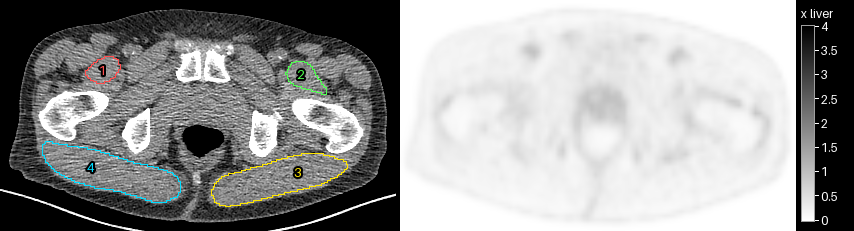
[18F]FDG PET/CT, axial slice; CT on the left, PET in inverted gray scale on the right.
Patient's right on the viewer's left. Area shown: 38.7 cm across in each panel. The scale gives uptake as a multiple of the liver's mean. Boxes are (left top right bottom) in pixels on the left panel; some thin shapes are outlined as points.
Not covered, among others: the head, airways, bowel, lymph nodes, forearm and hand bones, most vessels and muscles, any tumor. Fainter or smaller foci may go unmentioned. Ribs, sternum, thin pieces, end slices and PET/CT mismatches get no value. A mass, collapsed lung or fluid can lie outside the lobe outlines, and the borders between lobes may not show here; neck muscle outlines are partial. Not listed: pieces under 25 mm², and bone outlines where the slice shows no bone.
Pelvis.
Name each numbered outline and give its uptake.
1: right iliopsoas, mean uptake 0.2 times the liver's
2: left iliopsoas, mean uptake 0.2 times the liver's
3: left gluteus maximus, mean uptake 0.2 times the liver's
4: right gluteus maximus, mean uptake 0.2 times the liver's
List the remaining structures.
Left femoral artery: (278 49 286 58)
Right femoral artery: (124 44 132 54)
Left femoral vein: (268 52 277 60)
Left ischium: (250 109 278 157); mean uptake 0.3 times the liver's
Left hip bone: (204 46 229 83); mean uptake 0.4 times the liver's
Left superior pubic ramus: (227 44 232 54)
Right ischium: (122 109 149 152); mean uptake 0.3 times the liver's
Right pubic body: (176 47 200 81); mean uptake 0.5 times the liver's
Right pubic bone: (174 41 181 46)
Coccyx or lowest sacrum: (193 175 200 183)
Left femur: (291 97 362 153); mean uptake 0.2 times the liver's
Right femur: (39 90 108 140); mean uptake 0.2 times the liver's